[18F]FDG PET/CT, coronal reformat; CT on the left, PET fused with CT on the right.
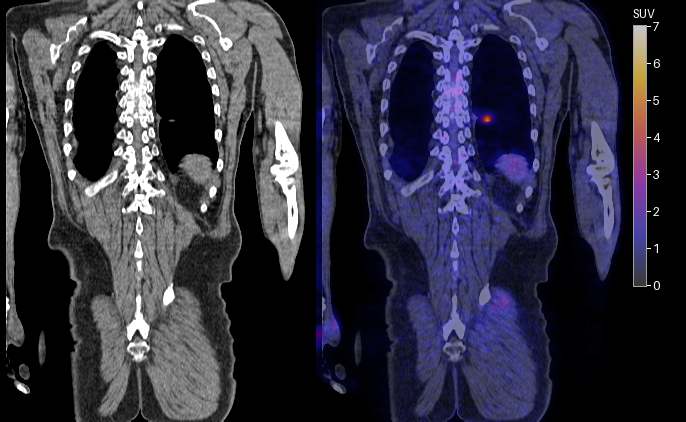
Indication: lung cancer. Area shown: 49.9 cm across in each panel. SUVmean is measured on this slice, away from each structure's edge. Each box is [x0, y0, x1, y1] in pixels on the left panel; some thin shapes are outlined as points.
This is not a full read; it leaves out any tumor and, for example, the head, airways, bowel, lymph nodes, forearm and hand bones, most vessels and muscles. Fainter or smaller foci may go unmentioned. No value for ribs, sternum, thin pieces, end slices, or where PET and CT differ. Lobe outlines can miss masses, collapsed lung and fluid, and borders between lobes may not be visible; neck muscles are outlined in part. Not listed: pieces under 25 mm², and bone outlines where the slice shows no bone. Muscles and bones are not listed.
The plane lies in the back part of the trunk.
Outlined structures:
Left lower lobe: [155, 36, 217, 168]; SUVmean about 0.4
Right lower lobe: [73, 54, 117, 179]; SUVmean about 0.4
Right upper lobe: [91, 43, 115, 57]
Spleen: [182, 154, 212, 185]; SUVmean about 1.9
Focal uptake in the left lung field, in or next to the left lower lobe, at [165, 114, 174, 123]: peak SUV 5.8 in this picture.